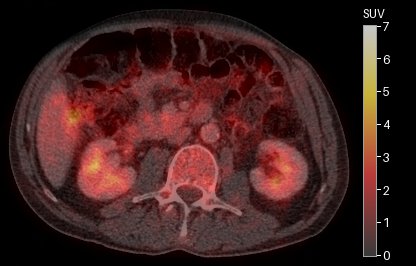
FDG PET/CT, axial view; fused image.
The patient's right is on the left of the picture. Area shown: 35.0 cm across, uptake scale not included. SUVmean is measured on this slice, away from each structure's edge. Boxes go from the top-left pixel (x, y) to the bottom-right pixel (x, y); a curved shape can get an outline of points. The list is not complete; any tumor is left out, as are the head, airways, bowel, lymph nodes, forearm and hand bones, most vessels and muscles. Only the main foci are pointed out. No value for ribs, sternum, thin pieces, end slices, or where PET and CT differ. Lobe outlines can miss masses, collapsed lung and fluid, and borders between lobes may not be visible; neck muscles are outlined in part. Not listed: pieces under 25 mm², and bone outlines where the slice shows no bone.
Abdominal level.
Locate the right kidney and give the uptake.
At (78, 139) to (136, 200); SUVmean 2.5.
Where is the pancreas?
At (149, 111) to (176, 129).
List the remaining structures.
Left deep back muscles: (191, 215) to (265, 249); SUVmean 0.4
Aorta: (200, 124) to (219, 143); SUVmean 1.4
Left kidney: (249, 139) to (307, 198); SUVmean 2.0
Vertebra: outline (191, 145) (200, 145) (210, 151) (217, 168) (214, 195) (237, 208) (240, 214) (225, 207) (204, 209) (199, 204) (192, 204) (203, 197) (203, 191) (190, 183) (180, 184) (174, 190) (187, 205) (187, 214) (184, 204) (176, 200) (163, 204) (154, 197) (134, 201) (144, 193) (160, 190) (168, 181) (175, 154) and (181, 221) to (185, 235); SUVmean 2.0
Liver: (37, 78) to (77, 187); SUVmean 1.4
Right psoas: (138, 148) to (165, 189); SUVmean 0.5
Left psoas: (220, 150) to (248, 204); SUVmean 0.6
Right rib: (44, 188) to (56, 201)
Inferior vena cava: (168, 128) to (190, 143)
Right deep back muscles: (106, 205) to (179, 246); SUVmean 0.5
On PET there is increased uptake at (92, 162) to (96, 168), in or next to the right kidney (peak SUV 4.3 in this picture).